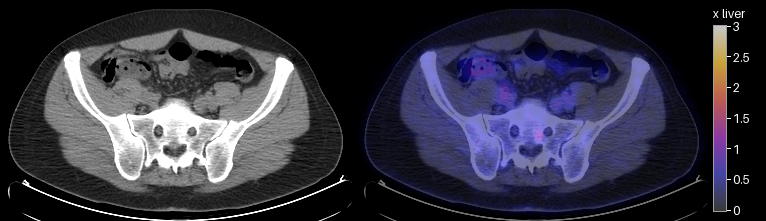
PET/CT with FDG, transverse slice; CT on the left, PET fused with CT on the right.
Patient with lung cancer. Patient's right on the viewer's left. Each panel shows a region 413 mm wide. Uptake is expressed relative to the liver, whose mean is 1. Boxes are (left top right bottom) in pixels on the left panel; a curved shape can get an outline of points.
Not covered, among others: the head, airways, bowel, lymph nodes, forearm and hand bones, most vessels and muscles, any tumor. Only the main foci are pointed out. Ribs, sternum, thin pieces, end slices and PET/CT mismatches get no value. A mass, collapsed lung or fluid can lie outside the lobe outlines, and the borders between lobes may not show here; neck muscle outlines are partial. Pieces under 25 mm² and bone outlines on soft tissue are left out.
Pelvis.
| Structure | Location | Uptake |
|---|---|---|
| left iliac artery | (210 83 217 89) | - |
| right iliac artery | (143 88 148 93) | - |
| left iliac vein | (196 96 216 110) | about 0.7 x liver |
| right iliac vein | (143 93 155 104) | - |
| left paraspinal muscles | (179 167 203 185) | about 0.2 x liver |
| right paraspinal muscles | (144 166 171 185) | about 0.3 x liver |
| left gluteus maximus | (230 145 289 184) | about 0.2 x liver |
| right gluteus maximus | (60 138 119 183) | about 0.2 x liver |
| left gluteus medius | outline 295,84 301,88 305,101 306,119 303,128 295,134 266,143 243,155 236,155 239,142 248,132 283,110 | about 0.2 x liver |
| right gluteus medius | (44 87 111 151) | about 0.3 x liver |
| left gluteus minimus | (268 101 283 117) | - |
| right gluteus minimus | outline 62,74 64,74 74,96 90,117 76,110 68,102 61,83 | - |
| left iliopsoas muscle | (213 72 273 119) | about 0.2 x liver |
| right iliopsoas muscle | (83 74 142 115) | about 0.3 x liver |
| left iliac bone | outline 278,58 290,62 292,69 277,101 263,117 243,131 233,148 232,165 227,175 212,182 205,166 206,146 218,138 231,121 238,123 247,119 262,105 273,86 | about 0.4 x liver |
| right iliac bone | outline 72,52 79,55 79,72 93,103 108,116 127,116 129,132 143,146 143,161 135,179 128,179 120,173 109,132 83,106 74,92 64,61 65,56 | about 0.5 x liver |
| sacrum | (128 100 225 171) | about 0.6 x liver |